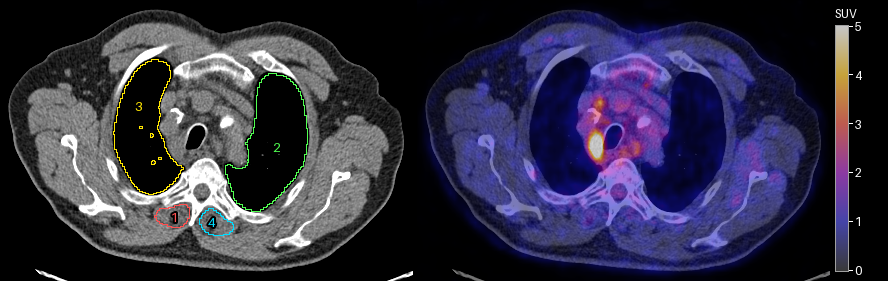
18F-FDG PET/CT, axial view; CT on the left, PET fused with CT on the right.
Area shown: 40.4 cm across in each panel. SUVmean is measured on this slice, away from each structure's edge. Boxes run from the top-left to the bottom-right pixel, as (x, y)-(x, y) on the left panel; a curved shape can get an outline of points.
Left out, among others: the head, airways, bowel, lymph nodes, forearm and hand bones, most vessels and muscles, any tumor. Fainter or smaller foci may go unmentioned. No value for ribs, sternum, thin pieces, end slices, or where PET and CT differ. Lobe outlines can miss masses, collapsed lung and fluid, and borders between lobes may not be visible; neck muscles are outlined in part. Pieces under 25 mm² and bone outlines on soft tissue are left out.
Chest.
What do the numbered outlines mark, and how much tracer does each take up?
1: right deep back muscles, SUVmean 1.1
2: left upper lobe, SUVmean 0.5
3: right upper lobe, SUVmean 0.6
4: left deep back muscles, SUVmean 0.9
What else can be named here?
Aorta: (231, 147)-(240, 157)
Left scapula: outline (336, 171) (348, 172) (350, 175) (333, 186) (327, 207) (302, 228) (301, 236) (309, 242) (301, 246) (287, 242) (276, 245) (280, 239) (291, 236) (323, 208) (331, 189) (332, 175)
Right scapula: outline (65, 135) (72, 135) (76, 140) (75, 162) (83, 180) (103, 202) (120, 207) (123, 217) (115, 210) (105, 209) (90, 214) (80, 209) (80, 206) (90, 204) (94, 197) (74, 168) (73, 151) (61, 142); SUVmean 0.8
Sternum: (188, 52)-(246, 79)
Vertebrae (parts of two levels): (187, 159)-(221, 183) and outline (190, 179) (203, 181) (193, 185) (192, 194) (195, 201) (184, 200) (174, 203) (172, 206) (165, 206) (168, 199) (184, 192) (190, 186) and outline (207, 182) (216, 185) (216, 195) (227, 205) (230, 214) (233, 216) (232, 218) (225, 217) (224, 213) (213, 204) (205, 204) (211, 194) (210, 185) and (190, 202)-(204, 224); SUVmean 1.7
Right ribs: outline (159, 47) (164, 49) (139, 62) (118, 92) (118, 88) (136, 59) (148, 50) (154, 50) and (107, 160)-(117, 178) and outline (184, 173) (185, 184) (170, 194) (166, 200) (160, 198) (152, 202) (139, 203) (128, 199) (122, 192) (128, 190) (146, 196) (162, 194) (177, 184)
Left ribs: (260, 51)-(295, 81) and (284, 181)-(303, 205) and outline (224, 181) (226, 193) (240, 209) (267, 215) (268, 219) (256, 222) (240, 214) (236, 215) (219, 193) (219, 188)
There is a focus of increased uptake in the chest, right of the midline, next to the right upper lobe (peak above SUV 5, the top of the scale), at (172, 131)-(186, 159).